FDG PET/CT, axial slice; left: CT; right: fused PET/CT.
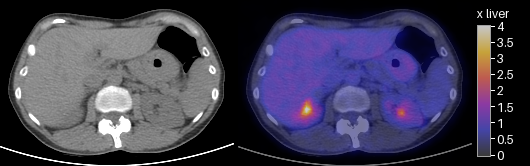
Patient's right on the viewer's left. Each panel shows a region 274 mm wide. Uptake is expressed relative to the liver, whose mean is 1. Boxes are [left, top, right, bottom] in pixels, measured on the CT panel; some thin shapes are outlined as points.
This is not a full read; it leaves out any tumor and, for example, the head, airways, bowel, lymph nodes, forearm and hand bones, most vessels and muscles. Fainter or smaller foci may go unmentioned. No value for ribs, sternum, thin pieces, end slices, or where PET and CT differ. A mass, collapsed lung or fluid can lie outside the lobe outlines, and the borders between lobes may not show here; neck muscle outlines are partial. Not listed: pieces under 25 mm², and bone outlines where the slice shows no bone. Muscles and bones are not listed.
The slice passes through the abdomen.
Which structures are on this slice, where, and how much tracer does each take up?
On this slice:
- Left kidney: [142, 94, 181, 121]; mean uptake 1.2 times the liver's
- Liver: [23, 26, 161, 125]; mean uptake on this slice 1.0 times the whole liver's mean outside the focus
- Pancreas: [128, 61, 152, 83]
- Spleen: [178, 59, 210, 116]; mean uptake 0.7 times the liver's
- Stomach: [141, 48, 178, 80]; mean uptake 1.0 times the liver's
- Aorta: [106, 71, 122, 84]
- Inferior vena cava: [85, 70, 104, 87]; mean uptake 0.8 times the liver's
On PET there is increased uptake at [160, 109, 166, 115], in or next to the left kidney (peak uptake 2.7 times the liver's mean).
Focal uptake over the liver, at [62, 101, 74, 117]: peak over 4 x liver, where the scale ends.